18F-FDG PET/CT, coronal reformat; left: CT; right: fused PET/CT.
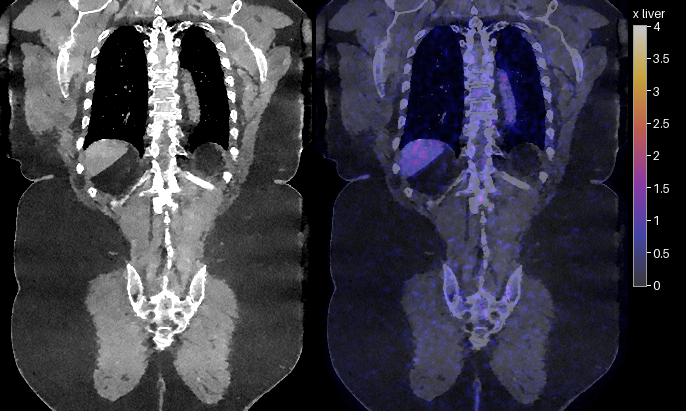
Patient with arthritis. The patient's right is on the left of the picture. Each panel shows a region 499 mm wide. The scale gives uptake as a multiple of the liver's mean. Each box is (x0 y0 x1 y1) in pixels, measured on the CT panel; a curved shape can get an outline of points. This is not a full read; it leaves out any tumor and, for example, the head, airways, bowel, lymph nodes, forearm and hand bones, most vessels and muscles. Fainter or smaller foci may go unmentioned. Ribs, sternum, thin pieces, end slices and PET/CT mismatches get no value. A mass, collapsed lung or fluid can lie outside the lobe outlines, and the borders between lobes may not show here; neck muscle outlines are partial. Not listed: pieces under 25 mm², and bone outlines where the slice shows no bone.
The plane lies in the back part of the trunk.
On this slice:
Liver: (83 139 126 175); mean uptake on this slice 1.0 times the whole liver's mean
Left lower lobe: (179 52 229 150); mean uptake 0.3 times the liver's
Right lower lobe: (83 59 146 154); mean uptake 0.2 times the liver's
Left upper lobe: (180 24 223 73); mean uptake 0.3 times the liver's
Right upper lobe: (94 24 145 86); mean uptake 0.3 times the liver's
Aorta: (180 67 200 124)
Left deep back muscles: (169 181 215 294) and (160 0 182 19); mean uptake 0.2 times the liver's
Right deep back muscles: (120 199 165 295) and (132 0 154 23); mean uptake 0.2 times the liver's
Left gluteus maximus: (176 280 232 399); mean uptake 0.2 times the liver's
Right gluteus maximus: (89 272 145 395); mean uptake 0.2 times the liver's
Left ilium: (189 264 206 309); mean uptake 0.5 times the liver's
Right ilium: (126 262 142 306); mean uptake 0.6 times the liver's
Sacrum and coccyx: outline 164,277 167,277 165,288 171,292 174,291 174,295 178,296 180,300 184,300 186,295 189,296 193,304 193,314 185,321 186,323 181,331 177,331 170,336 169,344 162,349 158,349 154,340 156,332 163,336 168,335 164,329 158,329 158,327 168,327 167,330 171,332 180,325 171,316 168,318 154,318 155,312 153,310 147,310 141,316 135,313 135,307 141,296 145,296 148,301 149,296 153,296 163,289; mean uptake 0.5 times the liver's
Left scapula: outline 235,0 240,0 240,5 232,16 233,21 244,27 251,44 258,46 265,56 267,70 263,80 257,57 250,48 243,29 231,23 228,19 208,18 204,11 218,17 228,15; mean uptake 0.3 times the liver's
Right scapula: outline 68,0 76,0 79,8 86,10 100,7 107,1 101,8 85,11 81,14 73,27 73,40 68,49 65,67 67,74 66,93 63,94 61,86 58,84 56,69 58,49 70,35 71,26 79,13; mean uptake 0.5 times the liver's
Vertebrae (parts of 17 levels): (154 4 160 13) and (135 10 141 15) and (152 15 167 25) and (161 24 178 38) and (144 26 158 38) and (151 37 156 48) and (166 37 171 46) and (165 52 172 68) and (152 54 159 68) and (151 69 173 83) and (149 84 176 99) and (152 99 177 111) and (152 112 176 126) and (152 127 162 138) and (168 127 174 138) and (168 139 174 154) and (151 141 158 155) and (168 157 179 184) and (152 161 160 184) and outline 154,176 157,177 156,183 159,187 167,189 173,183 172,176 174,176 178,186 181,187 179,190 173,190 170,194 174,202 174,209 172,205 168,205 165,201 160,206 160,211 157,211 154,198 157,194 156,191 153,193 147,191 145,194 140,194 140,191 152,186 and (152 199 155 210) and (175 202 178 206) and (165 210 169 221) and (165 229 169 243) and (166 245 172 255) and (168 259 170 268); mean uptake 0.7 times the liver's
Right ribs: (135 25 142 30) and (98 30 109 41) and (144 40 148 46) and (91 47 98 56) and (147 52 150 61) and (88 64 95 73) and (148 67 150 75) and (86 81 93 90) and (84 99 91 109) and (149 111 151 116) and (82 116 89 128) and (147 125 151 135) and (77 137 82 149) and (146 147 148 155) and (77 164 82 173) and (132 172 147 189) and (89 186 95 196) and (110 195 128 204)
Left ribs: (179 21 191 29) and (199 24 213 30) and (174 39 179 46) and (216 42 224 51) and (173 51 177 60) and (221 57 229 68) and (226 76 231 85) and (227 91 234 103) and (230 110 235 121) and (178 112 181 118) and (230 129 237 138) and (178 129 181 135) and (178 146 185 154) and (230 147 236 159) and (222 171 229 181) and (186 172 212 189)